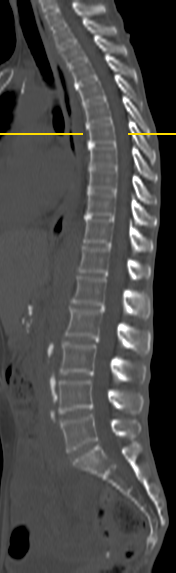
Sagittal CT along the spine; the yellow line, broken over the vertebra, marks the level of the next picture.
Level: T7.
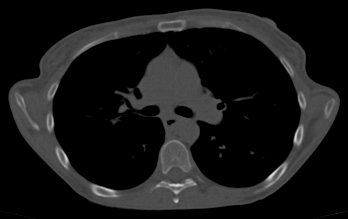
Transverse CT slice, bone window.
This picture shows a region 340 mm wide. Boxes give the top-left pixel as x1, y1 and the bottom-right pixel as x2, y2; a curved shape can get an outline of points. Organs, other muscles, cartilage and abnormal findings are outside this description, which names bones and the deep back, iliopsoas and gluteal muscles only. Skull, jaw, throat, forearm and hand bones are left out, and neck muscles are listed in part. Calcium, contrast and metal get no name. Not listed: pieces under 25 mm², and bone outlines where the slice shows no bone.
Labeled structures:
- Part of T6: x1=173 y1=197 x2=178 y2=202
- T7 vertebra: x1=160 y1=140 x2=190 y2=173 and x1=147 y1=180 x2=196 y2=193
- Left 3rd rib: x1=223 y1=21 x2=244 y2=31
- Left 4th rib: x1=280 y1=58 x2=293 y2=76
- Left 5th rib: x1=297 y1=92 x2=306 y2=110
- Left 6th rib: x1=294 y1=126 x2=303 y2=145
- Left 7th rib: x1=256 y1=163 x2=287 y2=191
- Right 3rd rib: x1=73 y1=37 x2=109 y2=57
- Right 4th rib: x1=48 y1=83 x2=58 y2=100
- Right 5th rib: x1=46 y1=114 x2=53 y2=131
- Right 6th rib: x1=56 y1=148 x2=69 y2=170
- Right 7th rib: x1=91 y1=185 x2=119 y2=196
- Sternum: x1=158 y1=20 x2=185 y2=31
- Left scapula: x1=324 y1=100 x2=333 y2=116
- Right scapula: x1=15 y1=93 x2=37 y2=128
- Left deep back muscles: x1=182 y1=189 x2=218 y2=205
- Right deep back muscles: x1=139 y1=189 x2=172 y2=205